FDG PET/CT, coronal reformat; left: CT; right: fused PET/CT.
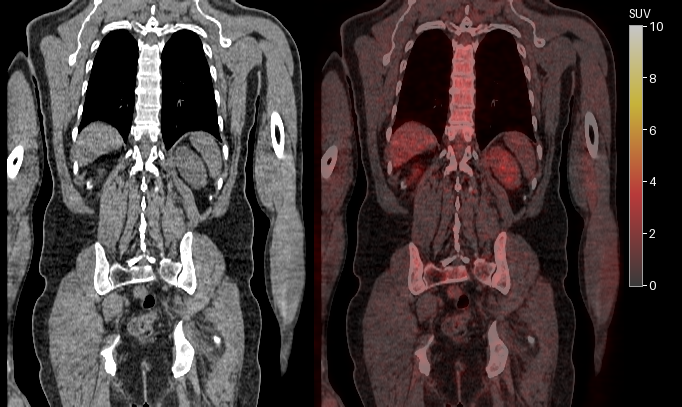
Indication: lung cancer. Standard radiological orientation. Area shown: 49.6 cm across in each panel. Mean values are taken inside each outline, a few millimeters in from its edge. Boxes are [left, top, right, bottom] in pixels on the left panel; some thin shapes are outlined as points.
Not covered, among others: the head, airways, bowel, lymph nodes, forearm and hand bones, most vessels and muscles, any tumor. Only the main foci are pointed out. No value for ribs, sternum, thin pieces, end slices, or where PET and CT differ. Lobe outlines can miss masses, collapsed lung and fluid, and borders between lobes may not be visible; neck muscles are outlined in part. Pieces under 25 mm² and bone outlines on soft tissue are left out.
The plane lies in the back part of the trunk.
| Structure | Location | Uptake |
|---|---|---|
| left kidney | [173, 144, 205, 188] | SUVmean 2.1 |
| right kidney | [96, 169, 105, 179] | - |
| liver | [75, 122, 122, 166] | SUVmean 1.9 |
| left lower lobe | [161, 43, 219, 147] | SUVmean 0.4 |
| right lower lobe | [79, 41, 137, 140] | SUVmean 0.4 |
| left upper lobe | [168, 28, 203, 55] | SUVmean 0.5 |
| right upper lobe | [96, 30, 134, 53] | SUVmean 0.5 |
| spleen | [190, 131, 222, 177] | SUVmean 1.2 |
| left deep back muscles | [147, 178, 185, 248] and [156, 4, 174, 23] | SUVmean 0.8 |
| right deep back muscles | [98, 176, 139, 258] and [129, 4, 149, 23] | SUVmean 0.6 |
| left gluteus maximus | [208, 285, 241, 406] | SUVmean 0.6 |
| right gluteus maximus | [51, 272, 101, 406] | SUVmean 0.5 |
| left gluteus medius | [192, 233, 224, 305] | SUVmean 0.7 |
| right gluteus medius | [76, 244, 94, 293] | SUVmean 0.6 |
| left ilium | [178, 231, 195, 293] | SUVmean 1.6 |
| left hip bone | [171, 321, 193, 378] | SUVmean 1.0 |
| right ilium | [94, 242, 109, 293] | SUVmean 1.6 |
| right ischium | [100, 336, 117, 374] | SUVmean 1.2 |
| sacrum | [109, 255, 153, 288] and [159, 257, 181, 284] and [146, 255, 154, 262] | SUVmean 1.5 |
| left femur | [214, 336, 219, 344] | - |
| left humerus | [270, 113, 283, 158] | SUVmean 0.4 |
| right humerus | [7, 144, 22, 177] | SUVmean 0.8 |
| left scapula | outline 194,0 197,0 197,5 203,13 206,13 209,17 219,23 222,37 227,38 230,41 228,46 225,48 221,46 217,24 213,20 200,14 | SUVmean 1.0 |
| right scapula | outline 95,0 100,1 94,12 89,15 89,20 86,20 81,28 78,38 80,46 75,54 75,61 70,65 68,61 69,56 75,52 78,46 77,36 84,19 94,7 | - |
| vertebrae (parts of 15 levels) | [151, 6, 154, 14] and [145, 17, 158, 25] and [131, 23, 169, 37] and [138, 45, 159, 61] and [138, 62, 159, 76] and [137, 77, 159, 91] and [136, 92, 158, 106] and [134, 107, 158, 125] and [133, 126, 158, 142] and [132, 144, 142, 170] and [145, 146, 156, 172] and [153, 165, 158, 175] and [129, 167, 133, 173] and [141, 176, 146, 190] and [155, 186, 158, 190] and [141, 197, 144, 207] and [141, 214, 144, 228] and [140, 227, 144, 241] and [141, 242, 144, 250] | SUVmean 2.4 |
| right ribs | [101, 21, 131, 33] and [138, 39, 141, 50] and [91, 41, 97, 52] and [85, 60, 91, 72] and [82, 83, 86, 95] and [77, 105, 81, 119] and [72, 128, 76, 140] and [126, 148, 131, 157] and [73, 161, 76, 173] and [86, 182, 89, 188] | - |
| left ribs | outline 175,24 197,26 205,32 205,37 199,33 196,33 192,29 189,29 188,27 179,27 175,31 169,31 171,26 174,26 and [159, 41, 163, 52] and [204, 45, 211, 57] and [211, 68, 215, 82] and [215, 92, 219, 106] and [218, 116, 222, 130] and [223, 144, 227, 158] and [158, 150, 163, 158] and [218, 178, 222, 188] | - |